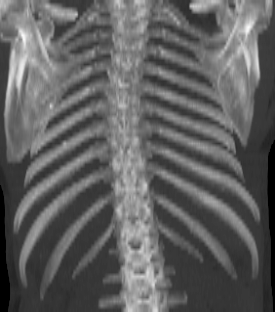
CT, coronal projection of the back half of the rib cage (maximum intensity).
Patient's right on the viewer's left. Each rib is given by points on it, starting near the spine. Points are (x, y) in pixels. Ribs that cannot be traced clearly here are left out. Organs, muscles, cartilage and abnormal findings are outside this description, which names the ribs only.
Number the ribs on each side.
Right 1st rib: (100, 8) (80, 21)
Right 2nd rib: (100, 20) (79, 30) (60, 42)
Right 3rd rib: (101, 34) (80, 41)
Right 4th rib: (100, 50) (79, 56)
Right 5th rib: (97, 66) (74, 81)
Right 6th rib: (95, 87) (74, 99) (54, 113)
Right 7th rib: (95, 106) (74, 118) (54, 132)
Right 8th rib: (96, 130) (76, 140) (56, 154)
Right 9th rib: (98, 151) (78, 163) (59, 177)
Right 10th rib: (100, 173) (81, 185) (62, 201)
Right 11th rib: (103, 201) (84, 218) (66, 239)
Right 12th rib: (107, 233) (90, 256)
Left 1st rib: (158, 7) (179, 15)
Left 2nd rib: (158, 16) (201, 37)
Left 3rd rib: (159, 32) (180, 41)
Left 4th rib: (158, 51) (178, 59) (198, 67)
Left 5th rib: (155, 69) (175, 78) (195, 87)
Left 6th rib: (153, 90) (174, 97) (195, 105)
Left 7th rib: (153, 107) (174, 118) (196, 126)
Left 8th rib: (154, 128) (176, 137) (197, 147)
Left 9th rib: (155, 148) (178, 160) (200, 170)
Left 10th rib: (158, 171) (181, 185) (203, 198)
Left 11th rib: (162, 201) (184, 217) (208, 239)
Left 12th rib: (165, 230) (188, 247)